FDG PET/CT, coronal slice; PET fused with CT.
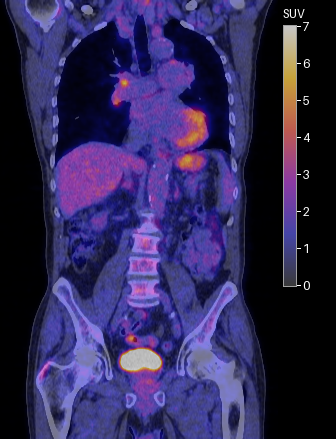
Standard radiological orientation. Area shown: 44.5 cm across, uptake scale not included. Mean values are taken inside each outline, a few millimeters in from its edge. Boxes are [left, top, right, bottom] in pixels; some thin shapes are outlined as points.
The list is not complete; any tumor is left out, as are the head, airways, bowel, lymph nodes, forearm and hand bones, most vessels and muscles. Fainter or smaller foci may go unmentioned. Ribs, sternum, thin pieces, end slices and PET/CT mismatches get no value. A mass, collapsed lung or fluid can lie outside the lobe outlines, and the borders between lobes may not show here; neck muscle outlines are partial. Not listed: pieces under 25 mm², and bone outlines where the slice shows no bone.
The plane lies in the middle of the trunk.
Left adrenal at [174, 180, 180, 198]. Right adrenal at [121, 174, 129, 188]. Bladder [117, 349, 161, 370]: peak above the display maximum of SUV 7. Right kidney, [89, 208, 112, 232], mean SUV 2.1, below the liver. Liver, [55, 143, 125, 218] and [132, 161, 145, 170], mean SUV 2.6. The lower lobe of the left lung is at [193, 139, 229, 153]. The lower lobe of the right lung is at [55, 101, 129, 162] and [138, 152, 140, 155], mean SUV 0.5, well below the liver. The middle lobe of the right lung is at [76, 96, 124, 110]. Upper lobe of the left lung [165, 21, 228, 142]: mean SUV 0.6, well below the liver. Upper lobe of the right lung [57, 23, 131, 104]: mean SUV 0.4, well below the liver. Pancreas [185, 174, 204, 198]: mean SUV 1.6, below the liver. The spleen is at [210, 152, 232, 213], mean SUV 1.5, below the liver. Stomach with its contents, [175, 154, 204, 170], mean SUV 4.1, above the liver. Left lobe of the thyroid [144, 4, 153, 23]: mean SUV 1.6, below the liver. Heart muscle, outline 184,109 190,109 202,114 207,128 206,140 188,149 181,149 170,143 171,137 177,141 190,141 199,132 195,120 189,115 181,113, mean SUV 4.0, above the liver. Left atrium [132, 96, 180, 136]: mean SUV 1.8, below the liver. Right atrium at [132, 128, 143, 138]. The left ventricle is at [172, 114, 198, 140], mean SUV 3.0, above the liver. Aorta [146, 158, 168, 213] and [151, 39, 172, 57]: mean SUV 1.9, below the liver. Left iliac vein [156, 289, 171, 312] and [172, 317, 179, 337]: mean SUV 1.6, below the liver. Right iliac vein at outline 124,287 129,287 129,292 125,296 125,307 120,313 115,329 113,329 113,317. IVC [123, 128, 147, 172]: mean SUV 1.8, below the liver. The portal or splenic vein is at [184, 176, 190, 185]. Pulmonary artery, [118, 79, 153, 97] and [160, 62, 180, 87], mean SUV 1.8, below the liver. Left gluteus medius, [230, 300, 248, 346], mean SUV 1.1. The right gluteus medius is at [38, 296, 61, 363], mean SUV 1.2. Left gluteus minimus, [216, 306, 232, 350], mean SUV 1.0. The right gluteus minimus is at [51, 308, 75, 361], mean SUV 1.1. Left iliopsoas muscle, [167, 261, 220, 331], mean SUV 1.1. Right iliopsoas muscle outline 123,231 126,233 126,243 121,286 112,309 103,324 99,325 90,320 84,311 80,309 73,294 73,287 76,287 84,298 90,298 93,295 99,274 118,247: mean SUV 1.1. Left iliac bone and acetabulum, outline 227,280 234,283 236,294 226,301 222,309 218,311 213,331 209,338 211,343 209,350 211,352 196,352 188,359 185,357 182,362 183,374 177,374 177,356 183,341 191,330 203,320, mean SUV 1.5. Left pubis [154, 390, 164, 406]: mean SUV 1.5. The right iliac bone and acetabulum are at outline 61,276 68,281 72,297 79,309 83,311 91,323 100,328 112,375 109,380 105,376 105,368 101,363 99,365 95,359 90,357 77,357 73,352 77,340 73,315 59,299 59,296 52,292 55,281, mean SUV 1.4. Right ischiopubic ramus, [125, 392, 134, 408], mean SUV 1.6. Sacrum: [129, 302, 156, 307]. The left clavicle is at [186, 0, 195, 8]. The right clavicle is at [82, 6, 91, 14]. Left femur, [187, 351, 243, 438], mean SUV 0.8. Right femur [36, 353, 101, 438]: mean SUV 1.1. Left humerus at [230, 0, 243, 8]. Right humerus [25, 0, 58, 22]: mean SUV 0.5. The right scapula is at [39, 19, 53, 31] and [65, 0, 71, 7]. The vertebrae (parts of four levels) are at [137, 214, 157, 232] and [132, 235, 158, 252] and [127, 257, 158, 275] and [127, 280, 158, 297], mean SUV 2.5. The right ribs are at [94, 23, 105, 29] and [73, 39, 80, 46] and [59, 58, 64, 65] and [55, 77, 59, 85] and [52, 98, 56, 106] and [52, 116, 58, 127] and [52, 135, 56, 145] and [50, 154, 54, 166] and [51, 178, 54, 190] and [54, 206, 58, 215]. Left ribs at [180, 21, 192, 29] and [207, 36, 213, 44] and [219, 56, 225, 63] and [226, 73, 230, 82] and [228, 94, 232, 104] and [229, 113, 234, 125] and [229, 133, 233, 147] and [232, 158, 236, 170] and [233, 186, 237, 198] and [227, 216, 232, 224].
A focus of increased uptake lies in the chest, right of the midline, next to the pulmonary artery, at [120, 79, 126, 85]; SUV up to 5.9 here. There is a focus of increased uptake in the chest, right of the midline, next to the middle lobe of the right lung and the pulmonary artery (SUV up to 4.2 here), at [114, 98, 118, 106].
Further areas of uptake in the abdomen or pelvis: [128, 336, 134, 340]; SUV up to 5.1 here.